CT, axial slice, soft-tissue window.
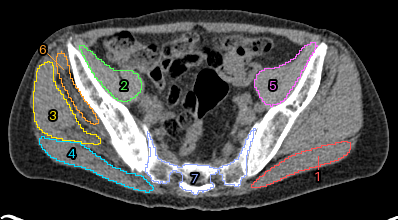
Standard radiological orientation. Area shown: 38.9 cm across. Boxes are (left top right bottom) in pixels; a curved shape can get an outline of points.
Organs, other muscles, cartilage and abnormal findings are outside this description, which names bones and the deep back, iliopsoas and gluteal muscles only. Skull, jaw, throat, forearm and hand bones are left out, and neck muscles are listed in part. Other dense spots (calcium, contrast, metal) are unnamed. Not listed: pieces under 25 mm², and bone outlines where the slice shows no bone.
The slice passes through the pelvis.
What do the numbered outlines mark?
1: left gluteus maximus
2: right iliopsoas
3: right gluteus medius
4: right gluteus maximus
5: left iliopsoas
6: right gluteus minimus
7: sacrum
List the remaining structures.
Left ilium: outline 321,44 326,45 326,52 314,95 297,114 275,154 258,172 248,175 248,153 258,125 270,108 283,102 295,89 308,61
Right ilium: outline 68,44 81,54 101,87 129,111 146,141 147,158 143,169 131,167 117,152 104,122 77,87
Left gluteus medius: (284 62 358 150)
Left gluteus minimus: outline 327,53 335,53 340,58 334,81 326,98 299,118 299,113 321,83